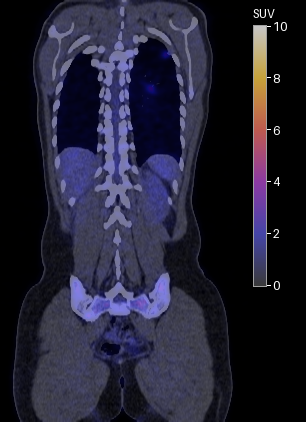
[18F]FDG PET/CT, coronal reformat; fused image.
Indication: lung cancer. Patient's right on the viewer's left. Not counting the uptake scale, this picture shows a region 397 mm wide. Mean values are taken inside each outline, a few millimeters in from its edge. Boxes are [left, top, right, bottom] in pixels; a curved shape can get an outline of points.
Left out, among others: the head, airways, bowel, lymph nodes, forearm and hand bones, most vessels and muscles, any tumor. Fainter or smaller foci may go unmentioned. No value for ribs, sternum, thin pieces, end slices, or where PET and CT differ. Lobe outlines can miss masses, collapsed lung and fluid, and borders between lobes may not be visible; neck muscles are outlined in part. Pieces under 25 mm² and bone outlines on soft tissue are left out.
The plane lies in the back part of the trunk.
Outlined structures:
- Left kidney: [151, 180, 167, 217]
- Liver: [62, 148, 90, 187]; SUVmean about 1.5
- Left lower lobe: [129, 56, 179, 164]; SUVmean about 0.6 outside the focus
- Right lower lobe: [57, 58, 98, 151]; SUVmean about 0.5
- Left upper lobe: [138, 39, 174, 74]; SUVmean about 0.5
- Right upper lobe: [76, 54, 88, 59]
- Spleen: [148, 154, 176, 179]; SUVmean about 1.6
- Left deep back muscles: [121, 197, 161, 290] and [123, 9, 140, 48]; SUVmean about 0.5
- Right deep back muscles: [74, 204, 114, 292] and [97, 15, 118, 59]; SUVmean about 0.5
- Left gluteus maximus: [136, 289, 206, 421]; SUVmean about 0.4
- Right gluteus maximus: [40, 287, 106, 421]; SUVmean about 0.4
- Left ilium: [149, 274, 168, 318]; SUVmean about 1.8
- Right ilium: [70, 276, 90, 320]; SUVmean about 1.7
- Sacrum: [88, 281, 151, 320]; SUVmean about 2.0
- Left scapula: outline 193,17 195,17 196,23 186,34 192,86 192,97 190,97 189,64 185,50 184,34 178,29 172,29 169,21 177,28 188,28
- Right scapula: outline 71,24 73,24 73,27 70,33 67,33 59,41 59,50 54,62 53,78 52,68 54,58 58,52 58,41 56,38 50,37 49,28 50,26 54,26 58,34 63,34 68,31; SUVmean about 0.8
- Vertebrae (parts of 17 levels): [120, 8, 123, 14] and [121, 23, 123, 27] and [118, 34, 121, 38] and [133, 36, 137, 42] and [114, 41, 121, 50] and [98, 47, 102, 52] and [110, 51, 133, 63] and [98, 62, 113, 76] and [117, 64, 127, 70] and [103, 73, 111, 85] and [119, 73, 123, 85] and [104, 88, 109, 100] and [119, 90, 123, 100] and [103, 105, 111, 125] and [119, 107, 125, 117] and [118, 120, 126, 142] and [101, 122, 111, 142] and [103, 141, 113, 157] and [118, 141, 127, 157] and [103, 158, 113, 173] and [118, 158, 129, 177] and outline 124,174 130,184 130,187 126,187 123,191 125,203 122,203 118,192 115,193 110,203 110,189 107,187 94,190 96,186 102,186 105,183 106,176 109,176 110,184 115,184 116,186 119,184 121,186 124,183 and [136, 184, 140, 188] and [105, 197, 107, 205] and [126, 197, 129, 205] and [108, 206, 125, 224] and [127, 221, 130, 226] and [104, 223, 107, 228] and [113, 229, 119, 243] and [114, 249, 118, 263] and [116, 266, 119, 278]; SUVmean about 1.2
- Right ribs: [69, 36, 88, 52] and [83, 45, 95, 53] and [61, 60, 72, 74] and [91, 60, 98, 67] and [97, 73, 102, 80] and [56, 83, 62, 93] and [99, 88, 104, 97] and [54, 99, 58, 110] and [99, 103, 103, 113] and [52, 118, 56, 127] and [97, 124, 102, 132] and [52, 135, 55, 145] and [97, 144, 101, 151] and [55, 156, 58, 166] and [95, 169, 101, 175] and [61, 180, 64, 190] and [69, 197, 74, 203]
- Left ribs: [149, 30, 169, 44] and [138, 36, 146, 42] and [133, 49, 137, 53] and [172, 54, 178, 65] and [128, 60, 132, 68] and [126, 73, 129, 82] and [176, 75, 181, 85] and [124, 88, 128, 98] and [179, 92, 184, 102] and [124, 105, 129, 113] and [179, 107, 184, 115] and [179, 118, 183, 130] and [127, 122, 131, 128] and [180, 135, 183, 145] and [129, 143, 134, 149] and [179, 158, 182, 170] and [130, 167, 137, 173] and [172, 180, 175, 192] and [168, 197, 170, 203]
A focus of increased uptake lies at the edge of the left lower lobe, at [149, 86, 151, 89]; peak SUV 2.6 in this picture.